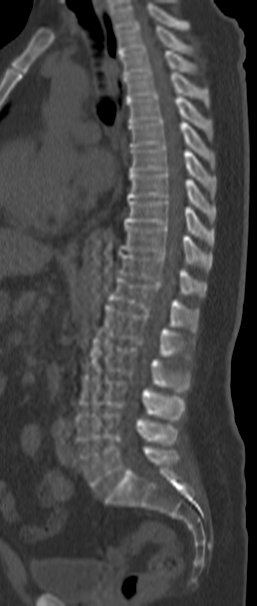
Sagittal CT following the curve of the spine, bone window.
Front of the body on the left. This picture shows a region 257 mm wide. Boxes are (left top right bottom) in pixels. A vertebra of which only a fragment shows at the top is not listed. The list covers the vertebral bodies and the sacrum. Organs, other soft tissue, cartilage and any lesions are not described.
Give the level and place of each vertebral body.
The vertebral bodies shown are:
- T1: (112 8 134 26)
- T2: (117 30 142 50)
- T3: (121 51 149 71)
- T4: (126 75 153 97)
- T5: (129 99 159 121)
- T6: (132 123 164 146)
- T7: (134 150 165 170)
- T8: (132 174 167 197)
- T9: (130 201 167 224)
- T10: (127 228 165 254)
- T11: (123 255 162 280)
- T12: (112 281 155 308)
- L1: (104 309 145 340)
- L2: (90 343 136 373)
- L3: (81 378 125 405)
- L4: (76 414 119 440)
- L5: (84 447 120 483)
- Sacrum and coccyx: (105 465 204 581)